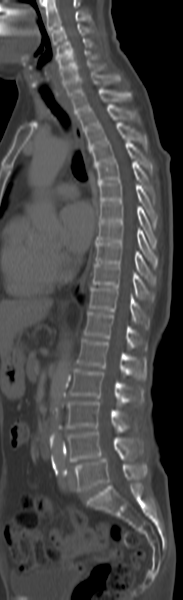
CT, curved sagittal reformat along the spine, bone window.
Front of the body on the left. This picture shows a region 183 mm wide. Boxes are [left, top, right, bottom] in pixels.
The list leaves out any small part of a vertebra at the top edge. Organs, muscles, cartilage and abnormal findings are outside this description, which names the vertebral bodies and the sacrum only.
Vertebral levels from the top down:
- C2: [45, 0, 61, 29] (only partly shown)
- C3: [52, 30, 65, 41]
- C4: [56, 44, 70, 56]
- C5: [59, 55, 73, 68]
- C6: [61, 66, 77, 80]
- C7: [66, 80, 80, 93]
- T1: [73, 96, 87, 110]
- T2: [79, 111, 96, 127]
- T3: [87, 129, 104, 144]
- T4: [92, 144, 113, 161]
- T5: [97, 162, 118, 179]
- T6: [100, 183, 121, 200]
- T7: [100, 201, 122, 221]
- T8: [100, 223, 122, 242]
- T9: [97, 245, 121, 263]
- T10: [94, 267, 119, 284]
- T11: [91, 288, 116, 309]
- T12: [84, 315, 113, 337]
- L1: [80, 342, 108, 365]
- L2: [71, 371, 102, 395]
- L3: [69, 402, 99, 425]
- L4: [69, 432, 99, 460]
- L5: [75, 460, 108, 488]
- Sacrum and coccyx: [86, 483, 165, 590]